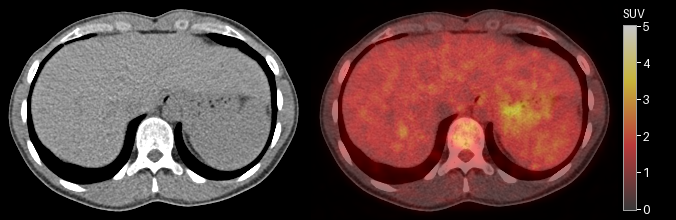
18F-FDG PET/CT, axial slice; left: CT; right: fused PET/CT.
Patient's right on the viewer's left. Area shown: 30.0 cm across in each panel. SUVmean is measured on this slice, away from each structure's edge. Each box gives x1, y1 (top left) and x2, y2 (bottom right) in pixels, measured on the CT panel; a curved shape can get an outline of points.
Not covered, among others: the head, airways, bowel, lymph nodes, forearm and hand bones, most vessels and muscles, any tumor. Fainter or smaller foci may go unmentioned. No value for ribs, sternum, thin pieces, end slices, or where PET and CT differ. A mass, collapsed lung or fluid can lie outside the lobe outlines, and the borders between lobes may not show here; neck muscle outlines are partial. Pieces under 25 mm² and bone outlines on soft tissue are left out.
Level of the lung bases and upper abdomen.
| Structure | Location | Uptake |
|---|---|---|
| liver | x1=32 y1=33 x2=266 y2=166 | mean SUV 1.7 |
| lower lobe of the left lung | outline 218,38 245,42 265,59 274,76 277,105 271,141 257,163 240,175 221,180 204,177 190,169 176,146 176,127 180,128 184,147 196,161 216,172 237,172 264,151 272,134 273,101 269,75 258,59 237,44 221,43 216,40 | - |
| lower lobe of the right lung | outline 27,105 32,131 41,146 59,161 82,169 103,169 112,164 124,149 130,124 139,116 143,117 135,127 131,151 121,168 104,180 78,183 62,178 39,157 28,132 and x1=39 y1=48 x2=57 y2=67 | mean SUV 0.8 |
| upper lobe of the left lung | x1=210 y1=35 x2=229 y2=40 | - |
| spleen | x1=192 y1=101 x2=269 y2=169 | mean SUV 1.9 |
| stomach with its contents | x1=178 y1=87 x2=243 y2=137 | mean SUV 2.6 |
| aorta | x1=162 y1=102 x2=180 y2=120 | mean SUV 1.4 |
| IVC | x1=135 y1=101 x2=148 y2=111 | - |
| left paraspinal muscles | x1=159 y1=172 x2=211 y2=197 | mean SUV 0.5 |
| right paraspinal muscles | x1=101 y1=172 x2=151 y2=198 | mean SUV 0.7 |
| vertebrae (parts of two levels) | x1=127 y1=118 x2=181 y2=175 and x1=153 y1=179 x2=157 y2=191 | mean SUV 2.2 |
| right ribs | x1=64 y1=30 x2=78 y2=40 and x1=28 y1=61 x2=38 y2=81 and x1=22 y1=101 x2=26 y2=120 and x1=27 y1=139 x2=38 y2=161 and x1=113 y1=165 x2=130 y2=178 and x1=59 y1=179 x2=83 y2=191 | - |
| left ribs | x1=222 y1=27 x2=241 y2=38 and x1=266 y1=56 x2=277 y2=72 and x1=276 y1=90 x2=281 y2=107 and x1=272 y1=122 x2=280 y2=146 and x1=239 y1=164 x2=258 y2=180 and x1=187 y1=170 x2=204 y2=182 | - |